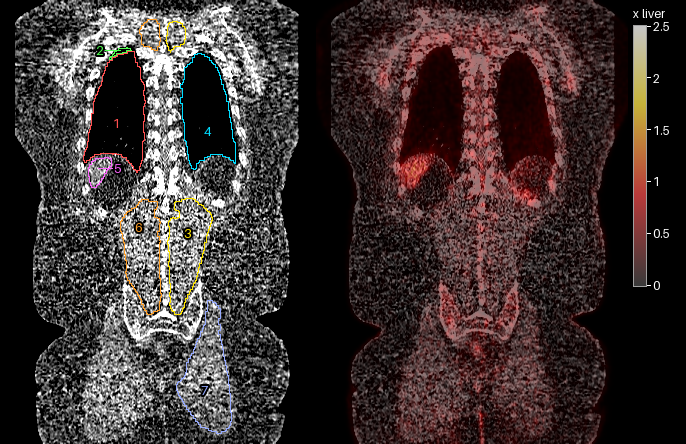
FDG PET/CT, coronal view; CT on the left, PET fused with CT on the right.
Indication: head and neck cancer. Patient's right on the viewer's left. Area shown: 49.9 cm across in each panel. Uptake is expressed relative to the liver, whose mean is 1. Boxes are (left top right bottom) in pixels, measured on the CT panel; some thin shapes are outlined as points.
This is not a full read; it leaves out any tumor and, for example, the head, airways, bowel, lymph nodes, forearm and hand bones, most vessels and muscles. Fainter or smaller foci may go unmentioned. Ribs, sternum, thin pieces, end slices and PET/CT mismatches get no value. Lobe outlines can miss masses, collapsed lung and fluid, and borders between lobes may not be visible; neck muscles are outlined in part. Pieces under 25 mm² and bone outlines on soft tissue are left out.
The plane lies in the back part of the trunk.
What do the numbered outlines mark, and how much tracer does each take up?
1: right lower lobe, mean uptake 0.2 times the liver's
2: right upper lobe
3: left deep back muscles, mean uptake 0.2 times the liver's
4: left lower lobe, mean uptake 0.2 times the liver's
5: liver, mean uptake on this slice 0.9 times the whole liver's mean
6: right deep back muscles, mean uptake 0.2 times the liver's
7: left gluteus maximus, mean uptake 0.2 times the liver's
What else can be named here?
Right gluteus maximus: (85 297 149 439); mean uptake 0.2 times the liver's
Left ilium: (186 284 201 330); mean uptake 0.4 times the liver's
Right ilium: (123 284 140 333); mean uptake 0.5 times the liver's
Sacrum: (136 308 190 339) and (163 299 167 304); mean uptake 0.3 times the liver's
Left scapula: outline 238,38 244,45 248,54 252,69 258,82 258,90 253,90 252,88 250,63 247,59 244,48 239,44 and (214 7 228 28) and (233 32 237 36)
Right scapula: outline 85,40 82,52 74,60 74,66 70,73 70,88 65,90 65,73 73,65 74,56 80,44 and outline 104,12 108,13 113,21 110,22 101,31 98,37 94,37 94,35 99,29 102,28 105,24 106,18
Vertebrae (parts of 15 levels): (161 29 164 34) and (161 42 164 52) and (143 47 152 58) and (175 47 182 56) and (155 54 170 65) and (164 64 176 72) and (149 66 160 74) and (168 76 171 88) and (154 78 157 88) and (155 98 158 107) and (167 98 171 106) and (154 116 159 125) and (168 116 171 124) and (168 130 173 140) and (154 132 159 143) and (169 147 176 159) and (154 149 159 160) and (152 167 163 192) and (168 167 178 194) and (151 186 157 197) and (174 186 181 197) and (161 198 168 213) and (161 221 165 236) and (161 243 166 260) and (161 267 164 276) and (162 284 167 291); mean uptake 0.4 times the liver's
Right ribs: (105 35 133 46) and (136 48 143 58) and (96 53 105 62) and (143 63 148 71) and (90 69 98 80) and (146 76 151 85) and (87 88 93 99) and (148 97 152 102) and (86 110 91 122) and (147 111 152 121) and (148 130 152 138) and (78 138 83 148) and (146 149 151 157) and (78 163 82 172) and (141 174 148 181) and (83 185 87 194) and (98 208 106 216)
Left ribs: (196 35 207 41) and (183 47 196 56) and (211 50 223 59) and (178 63 183 69) and (223 69 231 78) and (174 79 179 85) and (229 86 235 97) and (174 97 177 103) and (232 106 238 116) and (173 110 179 119) and (237 127 243 138) and (174 129 179 137) and (179 149 184 154) and (239 152 244 165) and (184 176 190 182) and (233 180 238 191) and (211 199 222 206)